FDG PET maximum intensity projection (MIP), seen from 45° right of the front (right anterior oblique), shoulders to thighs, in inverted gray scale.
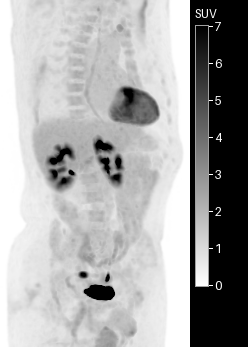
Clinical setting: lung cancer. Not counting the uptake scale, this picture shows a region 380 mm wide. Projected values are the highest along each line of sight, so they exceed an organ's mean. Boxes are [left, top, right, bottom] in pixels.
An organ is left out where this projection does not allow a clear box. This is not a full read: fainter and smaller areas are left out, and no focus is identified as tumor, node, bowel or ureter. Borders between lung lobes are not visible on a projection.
The heart is at [83, 73, 161, 129], peak above SUV 7, the top of the scale. Liver, [31, 117, 148, 190], projected value about SUV 2.0. Left kidney [91, 133, 131, 192]: peak above SUV 7, the top of the scale. The right kidney is at [41, 142, 83, 194], peak above SUV 7, the top of the scale. Urinary bladder, [81, 280, 117, 302], peak above SUV 7, the top of the scale.
There is a focus of increased uptake in the left lung field, in or next to the left upper lobe (peak SUV 3.0 in this picture), at [116, 24, 123, 31]. There is a focus of increased uptake in the left arm or shoulder (peak SUV 2.9 in this picture), at [139, 0, 147, 20].
Further areas of uptake project over the abdomen or pelvis at [78, 270, 88, 278] and [104, 272, 110, 282]; brightest of these: peak above SUV 7, the top of the scale.